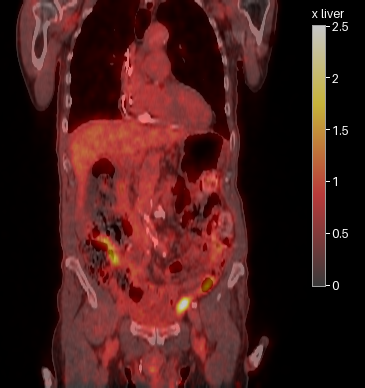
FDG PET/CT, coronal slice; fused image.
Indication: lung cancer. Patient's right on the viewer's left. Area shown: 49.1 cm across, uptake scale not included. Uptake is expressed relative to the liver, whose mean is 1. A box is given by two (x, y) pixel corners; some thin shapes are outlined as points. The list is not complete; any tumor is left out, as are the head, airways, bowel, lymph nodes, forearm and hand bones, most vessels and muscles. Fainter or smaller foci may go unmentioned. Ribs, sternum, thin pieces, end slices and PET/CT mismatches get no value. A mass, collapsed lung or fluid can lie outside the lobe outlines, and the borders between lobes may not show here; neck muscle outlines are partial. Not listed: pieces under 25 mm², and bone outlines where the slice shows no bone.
The plane lies in the middle of the trunk.
[{"structure": "urinary bladder", "location": "(143, 322)-(170, 328)", "uptake": "peak uptake 1.0 times the liver's mean"}, {"structure": "gallbladder", "location": "(82, 175)-(96, 218)", "uptake": "mean uptake 0.4 times the liver's"}, {"structure": "liver", "location": "outline (84, 122) (129, 122) (130, 125) (140, 125) (141, 128) (165, 128) (166, 131) (171, 131) (172, 135) (179, 135) (179, 137) (176, 140) (170, 140) (169, 143) (160, 143) (158, 140) (157, 143) (150, 143) (149, 146) (141, 146) (135, 155) (132, 155) (131, 159) (127, 159) (126, 162) (119, 162) (112, 152) (100, 152) (96, 162) (88, 169) (85, 184) (81, 191) (83, 218) (88, 231) (85, 237) (78, 237) (75, 227) (77, 185) (73, 166) (70, 162) (67, 138) (70, 137) (74, 128) (83, 125)", "uptake": "mean uptake on this slice 1.0 times the whole liver's mean"}, {"structure": "left lower lobe", "location": "(214, 119)-(229, 137)"}, {"structure": "right lower lobe", "location": "(67, 110)-(105, 130)"}, {"structure": "right middle lobe", "location": "(70, 78)-(120, 118)", "uptake": "mean uptake 0.2 times the liver's"}, {"structure": "left upper lobe", "location": "(157, 0)-(225, 121)", "uptake": "mean uptake 0.2 times the liver's"}, {"structure": "right upper lobe", "location": "(70, 0)-(138, 80)", "uptake": "mean uptake 0.2 times the liver's"}, {"structure": "pancreas", "location": "(171, 156)-(176, 165)"}, {"structure": "stomach", "location": "(180, 131)-(223, 180)", "uptake": "mean uptake 0.2 times the liver's"}, {"structure": "myocardium", "location": "outline (169, 84) (188, 84) (189, 88) (194, 88) (204, 97) (211, 110) (211, 121) (207, 127) (199, 127) (198, 130) (195, 127) (179, 127) (178, 124) (166, 121) (156, 112) (156, 110) (168, 110) (180, 122) (187, 122) (188, 125) (203, 125) (207, 121) (208, 113) (204, 103) (197, 96) (193, 96) (192, 93) (178, 90) (172, 96) (165, 96) (163, 91) (164, 88) (169, 87)", "uptake": "mean uptake 0.6 times the liver's"}, {"structure": "right atrium", "location": "(118, 88)-(145, 118)", "uptake": "mean uptake 0.7 times the liver's"}, {"structure": "left ventricle", "location": "(156, 91)-(207, 124)", "uptake": "mean uptake 0.7 times the liver's"}, {"structure": "right ventricle", "location": "(142, 110)-(178, 127)", "uptake": "mean uptake 0.7 times the liver's"}, {"structure": "aorta", "location": "(137, 150)-(159, 234) and (144, 25)-(166, 49) and (132, 75)-(156, 99)", "uptake": "mean uptake 0.8 times the liver's"}, {"structure": "left common iliac artery", "location": "(153, 238)-(167, 256)"}, {"structure": "left external iliac or femoral artery", "location": "(191, 300)-(196, 309)"}, {"structure": "left femoral artery", "location": "(201, 338)-(203, 343)"}, {"structure": "right iliac artery", "location": "(143, 250)-(150, 262)"}, {"structure": "right external iliac or femoral artery", "location": "(116, 300)-(120, 306)"}, {"structure": "left external iliac or femoral vein", "location": "(188, 307)-(197, 343)"}, {"structure": "right external iliac or femoral vein", "location": "(116, 304)-(126, 315)"}, {"structure": "portal and splenic vein", "location": "(166, 156)-(170, 159)"}, {"structure": "pulmonary artery", "location": "(141, 53)-(168, 80)", "uptake": "mean uptake 0.7 times the liver's"}, {"structure": "right gluteus minimus", "location": "(71, 275)-(78, 299)"}, {"structure": "left iliopsoas", "location": "(199, 278)-(227, 340)", "uptake": "mean uptake 0.4 times the liver's"}, {"structure": "right iliopsoas", "location": "(85, 282)-(114, 343)", "uptake": "mean uptake 0.4 times the liver's"}, {"structure": "left pubic bone", "location": "(157, 325)-(179, 343)", "uptake": "mean uptake 0.7 times the liver's"}, {"structure": "left ilium", "location": "(228, 263)-(243, 287)", "uptake": "mean uptake 0.4 times the liver's"}, {"structure": "right ilium", "location": "outline (69, 257) (74, 257) (79, 263) (89, 287) (94, 291) (96, 306) (91, 306) (87, 291) (82, 287) (78, 275) (66, 265) (66, 260)", "uptake": "mean uptake 0.4 times the liver's"}, {"structure": "right pubic bone", "location": "(130, 322)-(154, 343)", "uptake": "mean uptake 0.7 times the liver's"}, {"structure": "left humerus", "location": "(237, 0)-(269, 46)", "uptake": "mean uptake 0.1 times the liver's"}, {"structure": "right humerus", "location": "(32, 0)-(57, 68)", "uptake": "mean uptake 0.2 times the liver's"}, {"structure": "right scapula", "location": "(53, 0)-(76, 18)", "uptake": "mean uptake 0.4 times the liver's"}, {"structure": "right ribs", "location": "(83, 9)-(91, 18) and (75, 28)-(79, 37) and (68, 53)-(72, 58) and (66, 75)-(70, 83) and (66, 97)-(71, 105) and (62, 119)-(67, 130) and (63, 153)-(66, 168)"}, {"structure": "left ribs", "location": "(194, 0)-(200, 5) and (209, 19)-(215, 27) and (217, 38)-(221, 46) and (222, 56)-(226, 65) and (224, 78)-(228, 90) and (225, 103)-(229, 115) and (230, 131)-(234, 149)"}]
There is increased uptake outside the named organs at (179, 300)-(187, 309) (peak over 2.5 x liver, where the scale ends).